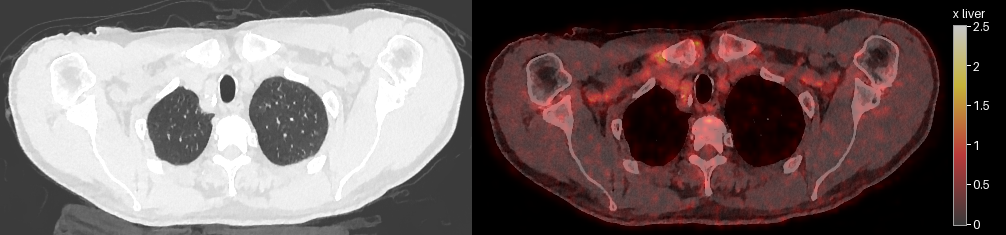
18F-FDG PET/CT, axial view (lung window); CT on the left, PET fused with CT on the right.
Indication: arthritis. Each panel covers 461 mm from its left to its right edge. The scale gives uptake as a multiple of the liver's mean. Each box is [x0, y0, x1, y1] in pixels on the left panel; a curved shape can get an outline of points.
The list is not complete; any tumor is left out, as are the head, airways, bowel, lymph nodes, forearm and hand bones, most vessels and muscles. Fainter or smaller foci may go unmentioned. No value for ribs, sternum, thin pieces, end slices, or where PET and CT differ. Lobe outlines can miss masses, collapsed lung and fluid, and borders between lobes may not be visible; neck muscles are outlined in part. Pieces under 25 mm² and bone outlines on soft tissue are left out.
Chest.
| Structure | Location | Uptake |
|---|---|---|
| left upper lobe | [250, 75, 330, 168] | mean uptake 0.1 times the liver's |
| right upper lobe | [144, 84, 212, 166] | mean uptake 0.1 times the liver's |
| left deep back muscles | [237, 165, 266, 192] | mean uptake 0.3 times the liver's |
| right deep back muscles | [195, 165, 226, 194] | mean uptake 0.3 times the liver's |
| left clavicle | [244, 34, 278, 62] | mean uptake 0.6 times the liver's |
| right clavicle | [187, 41, 221, 65] | mean uptake 0.7 times the liver's |
| left humerus | [381, 35, 423, 88] | mean uptake 0.2 times the liver's |
| right humerus | [50, 54, 92, 105] | mean uptake 0.2 times the liver's |
| left scapula | outline 381,78 403,87 403,103 386,116 372,155 360,171 350,176 341,198 338,198 344,179 364,163 376,142 376,104 381,92 | mean uptake 0.3 times the liver's |
| right scapula | outline 86,95 92,97 97,120 95,151 106,171 132,193 137,209 133,208 132,196 104,171 93,152 89,133 67,117 70,104 | mean uptake 0.5 times the liver's |
| vertebrae (parts of two levels) | [217, 116, 250, 132] and outline 221,128 245,134 245,155 250,158 234,173 234,194 229,192 226,168 215,163 214,156 233,161 243,153 234,143 218,149 | mean uptake 0.6 times the liver's |
| right ribs | [157, 79, 179, 98] and [135, 119, 145, 140] and [147, 161, 162, 174] | - |
| left ribs | [284, 68, 308, 83] and [323, 93, 337, 117] and [248, 132, 254, 143] and [306, 156, 325, 172] | - |